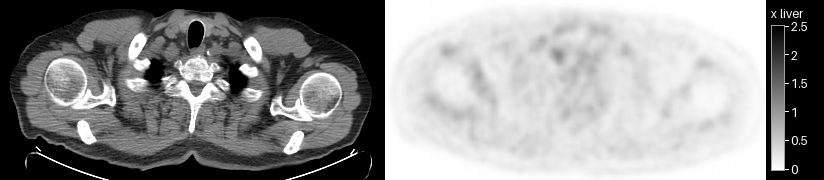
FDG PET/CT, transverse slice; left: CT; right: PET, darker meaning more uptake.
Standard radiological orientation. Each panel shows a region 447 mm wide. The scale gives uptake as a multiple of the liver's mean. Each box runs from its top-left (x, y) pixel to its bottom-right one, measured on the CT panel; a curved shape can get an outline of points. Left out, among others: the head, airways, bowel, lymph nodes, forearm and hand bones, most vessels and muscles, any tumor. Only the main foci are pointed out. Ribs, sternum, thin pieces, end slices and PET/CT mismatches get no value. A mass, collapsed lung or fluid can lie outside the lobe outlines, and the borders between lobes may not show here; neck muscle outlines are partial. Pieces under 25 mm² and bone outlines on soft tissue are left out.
The slice passes through the thoracic inlet.
On this slice:
- Left upper lobe: (231, 70) to (243, 89)
- Right upper lobe: (148, 63) to (160, 80)
- Left thyroid lobe: (196, 18) to (213, 35)
- Right thyroid lobe: (179, 18) to (195, 32)
- Left deep back muscles: (198, 101) to (224, 131); mean uptake 0.4 times the liver's
- Right deep back muscles: (163, 97) to (189, 129); mean uptake 0.5 times the liver's
- Left clavicle: (246, 38) to (261, 62)
- Right clavicle: (128, 34) to (144, 61)
- Left humerus: (299, 73) to (340, 119); mean uptake 0.1 times the liver's
- Right humerus: (45, 58) to (86, 106); mean uptake 0.2 times the liver's
- Left scapula: (271, 97) to (313, 120) and (284, 130) to (303, 153); mean uptake 0.3 times the liver's
- Right scapula: (71, 84) to (115, 108) and (77, 120) to (94, 143); mean uptake 0.4 times the liver's
- Vertebrae (parts of two levels): (179, 58) to (212, 80) and outline (180, 81) (186, 83) (194, 97) (199, 96) (209, 83) (223, 95) (221, 100) (206, 99) (200, 103) (192, 131) (189, 130) (192, 112) (189, 101) (181, 95) (166, 94) (169, 87); mean uptake 0.6 times the liver's
- Right ribs: (135, 59) to (149, 70) and (163, 78) to (175, 86) and (130, 79) to (147, 90)
- Left ribs: (239, 62) to (259, 76) and (214, 65) to (219, 69) and (217, 80) to (228, 90) and (243, 89) to (261, 101)